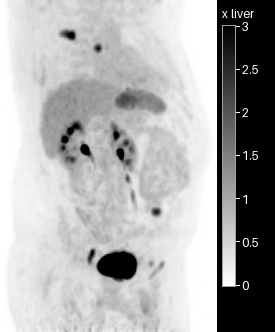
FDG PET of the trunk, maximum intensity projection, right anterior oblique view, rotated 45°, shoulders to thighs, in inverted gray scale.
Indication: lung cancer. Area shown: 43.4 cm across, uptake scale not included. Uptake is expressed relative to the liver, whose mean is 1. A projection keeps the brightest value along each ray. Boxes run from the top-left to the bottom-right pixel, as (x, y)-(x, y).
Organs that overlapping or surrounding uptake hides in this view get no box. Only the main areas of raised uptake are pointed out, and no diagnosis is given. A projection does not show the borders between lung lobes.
| Structure | Location | Uptake |
|---|---|---|
| heart | (95, 51)-(174, 95) | up to 1.1 x liver |
| liver | (37, 76)-(153, 160) | around 1.1 on the scale as projected |
| left kidney | (103, 119)-(139, 175) | peak above the display maximum of 3 x liver |
| right kidney | (48, 116)-(89, 172) | peak above the display maximum of 3 x liver |
| bladder | (94, 249)-(139, 280) | peak above the display maximum of 3 x liver |
A focus of increased uptake lies in the chest, right of the midline, at (60, 29)-(76, 40); peak above the display maximum of 3 x liver. Focal uptake in the left lung field, in or next to the lower lobe of the left lung, at (92, 41)-(103, 52): peak above the display maximum of 3 x liver. There is a focus of increased uptake over the left pelvic bone (up to 2.7 x liver), at (151, 209)-(160, 215).
Further increased uptake at (87, 249)-(95, 262) and (111, 278)-(124, 282) (brightest of these: peak above the display maximum of 3 x liver) lies outside the named organs, though on this projection it may overlap them.